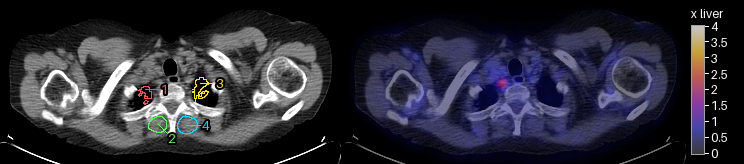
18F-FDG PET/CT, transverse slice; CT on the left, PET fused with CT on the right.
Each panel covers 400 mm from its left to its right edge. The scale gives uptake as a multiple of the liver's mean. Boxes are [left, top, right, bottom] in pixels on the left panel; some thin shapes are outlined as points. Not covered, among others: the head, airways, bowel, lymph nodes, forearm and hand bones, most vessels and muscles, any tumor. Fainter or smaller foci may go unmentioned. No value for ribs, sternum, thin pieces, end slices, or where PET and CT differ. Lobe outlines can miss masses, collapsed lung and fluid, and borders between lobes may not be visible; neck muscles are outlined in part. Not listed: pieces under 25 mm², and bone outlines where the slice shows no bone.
The slice passes through the thoracic inlet.
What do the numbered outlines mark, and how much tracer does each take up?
1: right upper lobe
2: right deep back muscles, mean uptake 0.4 times the liver's
3: left upper lobe
4: left deep back muscles, mean uptake 0.4 times the liver's
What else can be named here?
Left thyroid lobe: [173, 56, 182, 65]
Left clavicle: [211, 51, 232, 70]
Right clavicle: outline 125,62 129,65 115,83 101,110 91,117 81,114 82,108 90,106 98,99 113,73
Left humerus: [267, 58, 305, 97]; mean uptake 0.1 times the liver's
Right humerus: [41, 70, 77, 109]; mean uptake 0.2 times the liver's
Left scapula: [253, 90, 279, 107] and [283, 101, 302, 119]
Right scapula: [43, 109, 61, 123] and [82, 91, 94, 105]
Vertebrae (parts of two levels): [159, 84, 184, 100] and [178, 103, 196, 116] and [147, 104, 165, 120] and [164, 110, 181, 134]
Right ribs: [125, 86, 136, 97] and outline 150,103 154,103 154,105 145,115 131,120 124,118 124,114 138,111
Left ribs: [211, 82, 222, 93] and [189, 101, 222, 116]
A focus of increased uptake lies in the lower neck or upper chest, right of the midline, next to the spine, at [152, 79, 160, 88]; peak uptake 2.1 times the liver's mean.